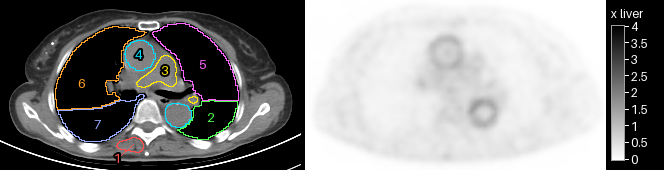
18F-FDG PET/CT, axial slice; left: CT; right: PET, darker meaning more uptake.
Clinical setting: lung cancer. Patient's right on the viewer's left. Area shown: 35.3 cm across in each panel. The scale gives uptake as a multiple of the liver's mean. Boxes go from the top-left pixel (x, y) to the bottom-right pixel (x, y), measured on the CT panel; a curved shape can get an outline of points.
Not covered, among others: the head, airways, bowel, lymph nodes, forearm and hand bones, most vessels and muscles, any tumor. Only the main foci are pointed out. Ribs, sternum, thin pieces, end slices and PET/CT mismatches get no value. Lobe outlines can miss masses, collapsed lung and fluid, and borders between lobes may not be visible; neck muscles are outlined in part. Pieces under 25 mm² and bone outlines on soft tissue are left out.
The slice passes through the chest.
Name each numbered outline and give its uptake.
1: right paraspinal muscles, about 0.4 x liver
2: lower lobe of the left lung, about 0.3 x liver
3: pulmonary artery, about 0.7 x liver
4: aorta, about 0.8 x liver
5: upper lobe of the left lung, about 0.2 x liver
6: upper lobe of the right lung, about 0.2 x liver
7: lower lobe of the right lung, about 0.3 x liver
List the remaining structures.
Left paraspinal muscles: (152, 137) to (179, 152); about 0.4 x liver
Left scapula: (228, 103) to (269, 139)
Right scapula: (24, 104) to (63, 137)
Sternum: (138, 21) to (159, 30)
Vertebra: (135, 100) to (160, 123) and (132, 128) to (164, 143); about 0.6 x liver
Right ribs: (57, 51) to (69, 73) and (49, 93) to (53, 112) and (127, 122) to (134, 129) and (60, 127) to (73, 141) and (82, 143) to (97, 151)
Left ribs: (231, 63) to (241, 86) and (236, 104) to (242, 121) and (163, 123) to (171, 132) and (216, 131) to (228, 141) and (191, 140) to (208, 147)